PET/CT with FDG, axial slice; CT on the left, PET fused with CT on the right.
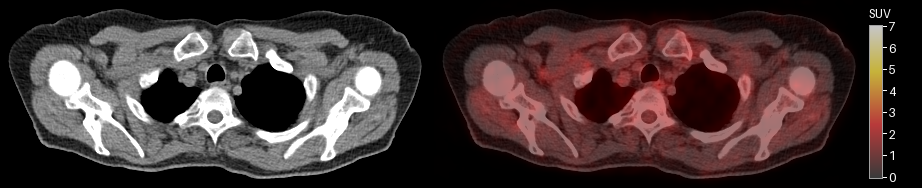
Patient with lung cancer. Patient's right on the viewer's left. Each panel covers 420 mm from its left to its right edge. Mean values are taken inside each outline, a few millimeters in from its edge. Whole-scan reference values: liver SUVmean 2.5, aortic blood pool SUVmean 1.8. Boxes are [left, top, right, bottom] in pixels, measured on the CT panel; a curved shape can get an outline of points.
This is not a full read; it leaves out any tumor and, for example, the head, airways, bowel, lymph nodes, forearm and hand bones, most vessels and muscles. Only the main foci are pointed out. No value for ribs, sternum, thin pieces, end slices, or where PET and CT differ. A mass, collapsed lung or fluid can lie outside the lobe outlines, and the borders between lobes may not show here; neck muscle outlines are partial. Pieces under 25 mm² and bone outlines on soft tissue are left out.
Lower neck and top of the chest.
Left upper lobe, [235, 65, 304, 129], SUVmean about 0.6, well below the liver. Right upper lobe, [143, 72, 197, 120], SUVmean about 0.7, well below the liver. Left deep back muscles, [220, 130, 251, 152], SUVmean about 0.9. The right deep back muscles are at [175, 127, 208, 149], SUVmean about 0.9. The left clavicle is at [228, 32, 258, 59], SUVmean about 1.4. The right clavicle is at [171, 33, 206, 60], SUVmean about 1.3. Left humerus, [353, 66, 381, 97], SUVmean about 1.3. Right humerus [48, 60, 82, 98]: SUVmean about 1.0. Left scapula outline 347,87 353,87 367,97 369,106 349,116 345,129 334,144 334,155 321,159 324,138 310,134 325,121 326,109 343,97 and [289, 138, 306, 153]: SUVmean about 1.1. Right scapula outline 83,82 93,96 112,105 111,118 137,143 142,155 121,129 109,123 101,132 108,153 96,150 83,124 84,111 68,107 64,99: SUVmean about 1.2. Vertebrae (parts of two levels), [200, 89, 211, 100] and outline 221,92 227,93 231,114 242,121 242,125 223,129 214,141 204,126 181,128 185,118 200,111 201,102 213,101, SUVmean about 1.5. The right ribs are at [140, 73, 157, 88] and [128, 98, 148, 121] and [175, 105, 197, 122]. Left ribs at [271, 52, 291, 72] and [305, 76, 316, 100] and outline 303,122 307,122 304,128 284,140 269,141 257,134 258,131 287,132.